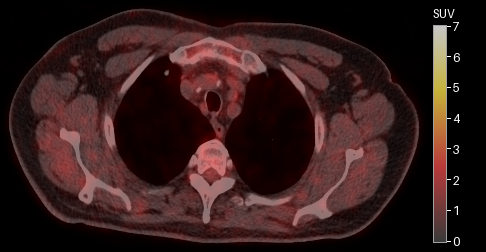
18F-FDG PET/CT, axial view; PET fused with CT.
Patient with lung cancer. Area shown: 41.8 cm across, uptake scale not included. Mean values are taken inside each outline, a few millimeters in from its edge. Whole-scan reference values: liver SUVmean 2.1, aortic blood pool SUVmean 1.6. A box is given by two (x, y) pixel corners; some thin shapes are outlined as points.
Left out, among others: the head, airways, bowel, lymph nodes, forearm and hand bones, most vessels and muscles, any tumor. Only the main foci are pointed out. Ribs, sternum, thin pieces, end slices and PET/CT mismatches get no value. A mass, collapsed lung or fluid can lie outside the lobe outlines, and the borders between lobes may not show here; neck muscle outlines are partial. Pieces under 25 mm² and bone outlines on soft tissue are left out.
Chest.
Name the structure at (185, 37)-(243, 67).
Sternum.
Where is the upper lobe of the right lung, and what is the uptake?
At (115, 60)-(214, 182); mean SUV 0.4, well below the liver.
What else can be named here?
Right scapula: outline (62, 129) (78, 133) (79, 153) (84, 166) (94, 177) (107, 179) (107, 185) (120, 189) (127, 196) (129, 207) (120, 196) (102, 188) (94, 190) (89, 202) (80, 198) (86, 182) (85, 174) (73, 146) (61, 137); mean SUV 0.9
Right ribs: (121, 59)-(150, 93) and (105, 116)-(114, 148) and (189, 156)-(195, 167)
Vertebrae (parts of three levels): (199, 141)-(227, 153) and (198, 154)-(224, 175) and outline (193, 176) (200, 176) (208, 186) (221, 179) (231, 183) (229, 189) (218, 193) (212, 200) (206, 222) (202, 218) (204, 202) (192, 184) and (235, 197)-(241, 204); mean SUV 1.2
Upper lobe of the left lung: (225, 73)-(314, 192); mean SUV 0.3, well below the liver
Left paraspinal muscles: (213, 196)-(244, 219); mean SUV 0.8
Left scapula: outline (360, 148) (362, 155) (349, 164) (345, 177) (327, 198) (326, 205) (331, 214) (320, 217) (307, 213) (294, 222) (299, 209) (321, 198) (341, 178) (346, 165) (346, 151); mean SUV 0.8
Right paraspinal muscles: (170, 188)-(201, 216); mean SUV 0.7
Left ribs: (259, 62)-(264, 72) and (282, 66)-(304, 95) and (315, 114)-(323, 152) and (247, 195)-(286, 204)